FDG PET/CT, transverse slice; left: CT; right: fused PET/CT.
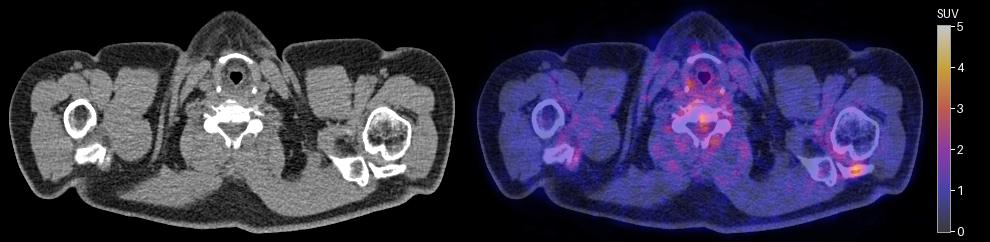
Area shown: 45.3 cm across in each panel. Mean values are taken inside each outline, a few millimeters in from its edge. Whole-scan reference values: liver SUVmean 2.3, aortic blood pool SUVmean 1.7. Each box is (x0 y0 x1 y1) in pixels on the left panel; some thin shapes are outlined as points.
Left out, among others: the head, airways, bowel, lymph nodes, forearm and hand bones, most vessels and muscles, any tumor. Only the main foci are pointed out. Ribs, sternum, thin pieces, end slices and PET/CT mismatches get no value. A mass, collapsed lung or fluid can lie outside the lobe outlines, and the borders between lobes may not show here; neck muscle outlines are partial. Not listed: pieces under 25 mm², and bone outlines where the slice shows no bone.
Level of the middle cervical spine.
| Structure | Location | Uptake |
|---|---|---|
| left deep back muscles (part) | (239 147 257 166) | - |
| left clavicle | (330 156 368 185) | SUVmean 1.3 |
| left humerus | (363 107 410 161) | SUVmean 1.0 |
| right humerus | (64 98 95 138) | SUVmean 1.1 |
| left scapula | (365 156 405 177) | SUVmean 2.6 |
| right scapula | (75 143 104 163) | SUVmean 1.4 |
| cervical vertebrae (parts of two levels) | outline 221,105 224,108 257,107 257,109 263,113 263,115 256,115 252,110 250,110 247,113 249,120 218,122 217,126 226,134 231,142 237,141 238,137 247,129 248,125 250,125 253,130 245,132 241,136 240,144 237,147 233,147 232,144 228,146 225,143 225,137 217,130 208,132 205,129 204,114 209,114 211,117 215,116 216,110 211,107 217,108 and (250 119 261 132) | SUVmean 2.0 |